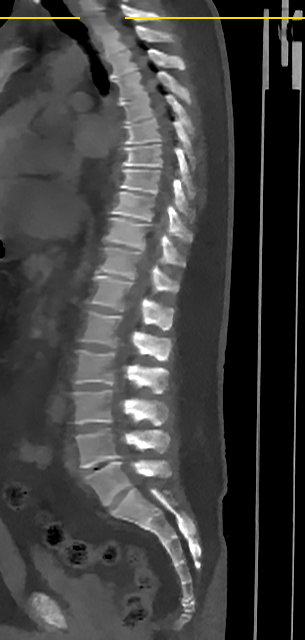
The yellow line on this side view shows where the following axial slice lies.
Level: T1.
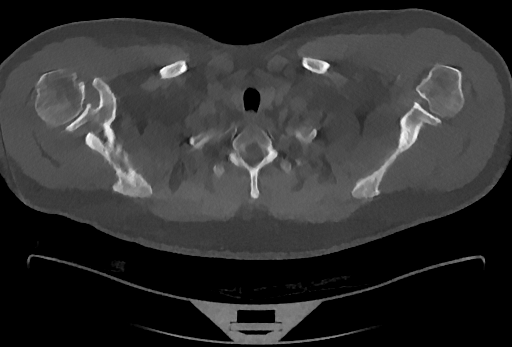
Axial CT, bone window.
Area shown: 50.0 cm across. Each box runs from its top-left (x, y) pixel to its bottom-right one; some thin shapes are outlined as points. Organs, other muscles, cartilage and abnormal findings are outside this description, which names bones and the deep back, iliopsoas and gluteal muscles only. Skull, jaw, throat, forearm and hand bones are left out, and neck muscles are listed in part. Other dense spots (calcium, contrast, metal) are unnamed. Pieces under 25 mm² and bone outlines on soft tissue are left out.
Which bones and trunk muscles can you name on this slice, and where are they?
On this slice:
- T1 vertebra: (233, 126) to (271, 151) and outline (272, 152) (277, 156) (258, 172) (258, 194) (252, 199) (249, 172) (230, 162) (229, 157) (234, 155) (240, 158) (247, 168) (255, 171) (262, 160)
- Part of T2: (213, 163) to (226, 177) and (278, 161) to (291, 174)
- Left 1st rib: (271, 127) to (316, 143)
- Right 1st rib: (191, 133) to (212, 148) and (221, 129) to (235, 137)
- Left clavicle: (299, 55) to (329, 73)
- Right clavicle: (161, 59) to (189, 77)
- Left humerus: (418, 63) to (464, 117)
- Right humerus: (35, 68) to (85, 127)
- Left scapula: outline (416, 100) (421, 100) (431, 112) (440, 115) (440, 124) (425, 127) (420, 132) (412, 147) (390, 166) (375, 196) (370, 199) (353, 196) (358, 181) (377, 171) (398, 147) (402, 118)
- Right scapula: outline (95, 77) (102, 78) (114, 95) (109, 147) (146, 181) (151, 188) (149, 197) (130, 197) (116, 190) (115, 172) (86, 144) (83, 132) (63, 131) (64, 125) (76, 117) (83, 106) (100, 104) (100, 92) (92, 82)
- Left deep back muscles: (260, 166) to (291, 202)
- Right deep back muscles: (214, 167) to (248, 202)